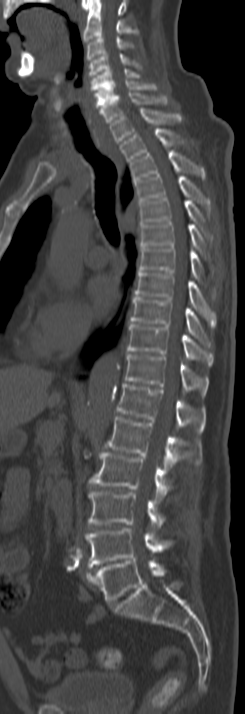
CT, side view through the middle of the spine, bone window.
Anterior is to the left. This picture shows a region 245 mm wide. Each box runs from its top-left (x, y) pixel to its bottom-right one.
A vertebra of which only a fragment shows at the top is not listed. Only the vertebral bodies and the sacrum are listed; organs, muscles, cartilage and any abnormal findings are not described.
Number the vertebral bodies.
C2: (84, 0) to (101, 41) (cut by the top edge). C3 at (87, 39) to (102, 56). C4 at (90, 57) to (107, 71). The C5 vertebra is at (92, 72) to (111, 89). C6: (96, 87) to (113, 102). The C7 vertebra is at (101, 101) to (119, 119). T1: (110, 118) to (133, 139). T2 at (120, 137) to (144, 157). T3 at (131, 157) to (155, 177). T4: (137, 177) to (164, 200). T5 at (140, 201) to (170, 221). T6 at (141, 225) to (173, 245). T7 at (141, 249) to (175, 270). The T8 vertebra is at (138, 275) to (173, 296). T9: (134, 300) to (172, 323). T10 at (130, 327) to (167, 351). T11: (126, 354) to (166, 383). T12: (120, 384) to (161, 417). L1 at (109, 417) to (150, 452). L2 at (95, 453) to (142, 486). L3: (92, 492) to (134, 524). The L4 vertebra is at (90, 528) to (133, 560). The L5 vertebra is at (88, 561) to (139, 599). Sacrum and coccyx: (114, 582) to (209, 689).